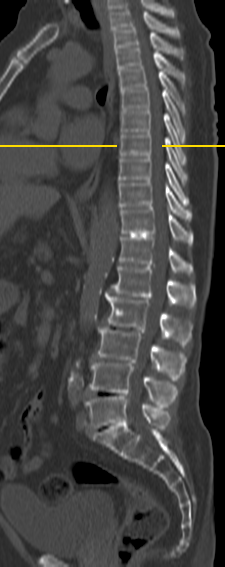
Sagittal CT along the spine; the yellow line, broken over the vertebra, marks the level of the next picture.
The slice is at T8.
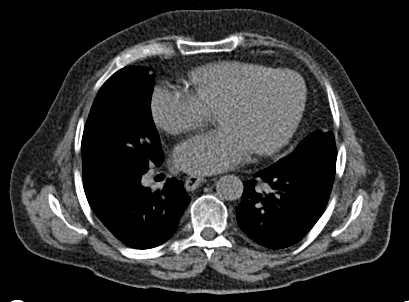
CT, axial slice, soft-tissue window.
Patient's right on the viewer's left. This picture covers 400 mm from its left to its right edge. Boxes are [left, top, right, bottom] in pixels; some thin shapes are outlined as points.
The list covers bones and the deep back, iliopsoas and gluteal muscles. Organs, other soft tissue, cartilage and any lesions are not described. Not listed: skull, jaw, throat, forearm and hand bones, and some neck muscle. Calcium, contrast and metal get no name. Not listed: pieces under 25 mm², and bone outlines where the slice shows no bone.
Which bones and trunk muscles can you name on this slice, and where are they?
Anatomy:
- Part of T7: [205, 249, 212, 255]
- T8 vertebra: [174, 196, 230, 252]
- Left 6th rib: [327, 85, 338, 126]
- Left 7th rib: [336, 145, 344, 177]
- Left 8th rib: outline 331,201 333,201 332,211 323,228 304,248 294,254 307,240 314,225 325,214
- Right 5th rib: [94, 59, 122, 89]
- Right 6th rib: [76, 119, 82, 152]
- Right 7th rib: [76, 173, 93, 224]
- Right 8th rib: [122, 244, 164, 257]
- Sternum: [177, 38, 233, 53]
- Left scapula: [333, 197, 362, 235]
- Right scapula: [49, 195, 86, 233]
- Left deep back muscles: [214, 249, 259, 271]
- Right deep back muscles: [162, 249, 204, 269]